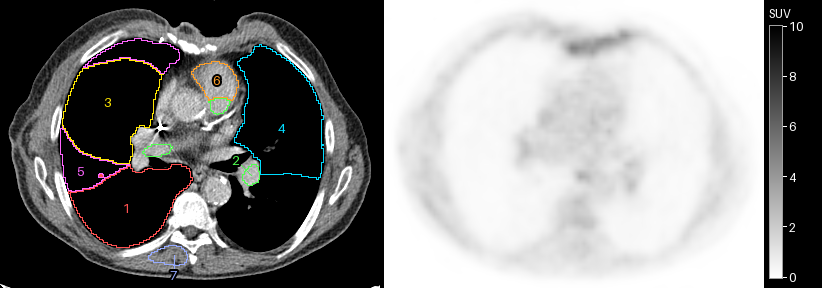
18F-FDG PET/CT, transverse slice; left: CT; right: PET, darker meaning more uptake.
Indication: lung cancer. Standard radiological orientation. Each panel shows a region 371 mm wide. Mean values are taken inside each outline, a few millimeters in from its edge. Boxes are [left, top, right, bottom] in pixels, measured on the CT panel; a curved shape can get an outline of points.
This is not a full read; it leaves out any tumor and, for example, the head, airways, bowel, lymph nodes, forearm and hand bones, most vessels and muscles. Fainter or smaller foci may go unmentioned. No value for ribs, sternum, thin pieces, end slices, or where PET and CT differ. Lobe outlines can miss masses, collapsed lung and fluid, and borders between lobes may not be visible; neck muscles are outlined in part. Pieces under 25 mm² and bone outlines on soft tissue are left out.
The slice passes through the chest.
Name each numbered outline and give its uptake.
1: right lower lobe, SUVmean 0.3
2: pulmonary artery, SUVmean 1.6
3: right middle lobe, SUVmean 0.3
4: left upper lobe, SUVmean 0.3
5: right upper lobe, SUVmean 0.3
6: right ventricle, SUVmean 1.4
7: right deep back muscles, SUVmean 1.1
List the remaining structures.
Left lower lobe: [217, 174, 318, 250]; SUVmean 0.3
Right atrium: [154, 81, 175, 113]; SUVmean 1.1
Aorta: [171, 88, 204, 120] and [204, 177, 230, 205]; SUVmean 1.5
Left deep back muscles: [199, 248, 238, 268]; SUVmean 1.1
Left scapula: [330, 167, 351, 203]
Right scapula: [35, 158, 52, 197]
Vertebrae (parts of three levels): [173, 194, 210, 228] and [174, 232, 183, 236] and [171, 237, 210, 251] and [190, 254, 195, 262]; SUVmean 2.1
Right ribs: [80, 34, 115, 62] and [51, 108, 61, 140] and [56, 174, 72, 217] and outline 170,219 173,221 173,229 160,245 144,252 125,254 125,252 139,248 163,235 169,227
Left ribs: [277, 44, 313, 80] and [325, 121, 333, 153] and outline 321,194 323,196 320,208 307,233 292,250 277,257 291,247 296,239 294,235 304,224 314,201 and [209, 221, 226, 247]
An area of increased uptake lies in the chest, left of the midline, covering [181, 31, 247, 54]; peak SUV 4.8 in this picture. There is a focus of increased uptake in the chest, near the midline, next to the right lower lobe (peak SUV 3.1 in this picture), at [195, 174, 202, 178].